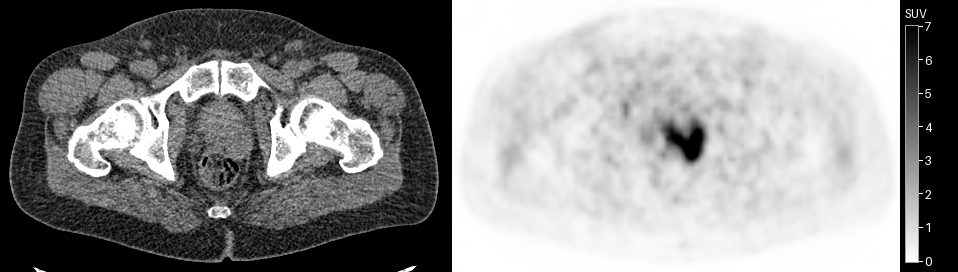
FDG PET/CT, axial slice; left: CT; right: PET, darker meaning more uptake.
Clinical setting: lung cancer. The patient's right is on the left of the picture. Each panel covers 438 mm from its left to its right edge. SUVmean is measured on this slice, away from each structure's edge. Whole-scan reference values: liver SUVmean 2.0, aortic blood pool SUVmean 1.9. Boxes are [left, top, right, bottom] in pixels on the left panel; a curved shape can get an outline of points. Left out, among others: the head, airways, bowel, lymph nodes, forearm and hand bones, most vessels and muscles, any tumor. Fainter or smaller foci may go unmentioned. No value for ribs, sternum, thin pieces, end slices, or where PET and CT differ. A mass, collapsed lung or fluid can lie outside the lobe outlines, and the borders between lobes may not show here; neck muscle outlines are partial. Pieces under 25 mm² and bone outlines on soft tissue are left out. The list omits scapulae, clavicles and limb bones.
Pelvis.
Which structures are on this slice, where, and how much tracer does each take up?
Left iliac or femoral artery: [300, 60, 312, 70]. The right iliac or femoral artery is at [131, 60, 141, 72]. Left iliac or femoral vein [283, 60, 299, 76]: SUVmean about 1.6, below the liver. Right iliac or femoral vein at [140, 60, 156, 76]. Left gluteus maximus, [246, 170, 396, 227], SUVmean about 0.8. The right gluteus maximus is at [55, 173, 196, 230], SUVmean about 0.8. Left iliopsoas, [309, 74, 350, 110], SUVmean about 1.0. Right iliopsoas [102, 74, 133, 98]: SUVmean about 0.8. Left hip bone [267, 107, 306, 175] and [221, 61, 265, 100]: SUVmean about 1.2. Right hip bone outline 210,61 216,62 217,91 206,92 191,101 183,100 180,92 174,91 163,104 163,114 168,122 166,155 173,171 173,180 169,180 131,152 134,145 158,127 154,112 143,103 143,99 162,92 195,64: SUVmean about 1.5. Coccyx or lowest sacrum at [209, 207, 229, 217].
There is also increased uptake at [210, 120, 253, 162] (peak over SUV 7, where the scale ends).